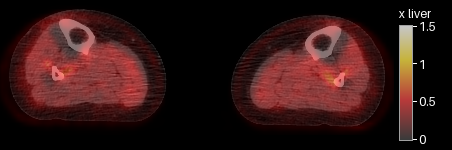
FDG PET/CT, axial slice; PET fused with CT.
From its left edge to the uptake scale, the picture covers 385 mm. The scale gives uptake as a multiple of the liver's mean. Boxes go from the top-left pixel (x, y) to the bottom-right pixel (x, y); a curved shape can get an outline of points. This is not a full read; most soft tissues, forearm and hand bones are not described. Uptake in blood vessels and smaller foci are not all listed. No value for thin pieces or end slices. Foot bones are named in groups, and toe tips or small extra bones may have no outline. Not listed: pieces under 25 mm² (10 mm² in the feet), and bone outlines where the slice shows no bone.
The slice passes through the lower legs.
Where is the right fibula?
At (52, 66) to (63, 80).
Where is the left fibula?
At (334, 73) to (344, 86).
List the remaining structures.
Right tibia: (59, 19) to (94, 54); mean uptake 0.2 times the liver's
Left tibia: (305, 25) to (340, 59); mean uptake 0.2 times the liver's